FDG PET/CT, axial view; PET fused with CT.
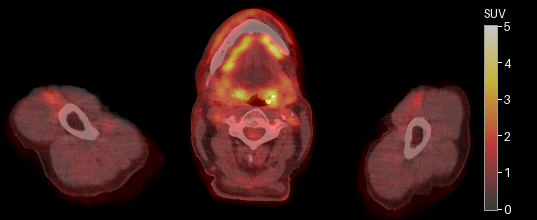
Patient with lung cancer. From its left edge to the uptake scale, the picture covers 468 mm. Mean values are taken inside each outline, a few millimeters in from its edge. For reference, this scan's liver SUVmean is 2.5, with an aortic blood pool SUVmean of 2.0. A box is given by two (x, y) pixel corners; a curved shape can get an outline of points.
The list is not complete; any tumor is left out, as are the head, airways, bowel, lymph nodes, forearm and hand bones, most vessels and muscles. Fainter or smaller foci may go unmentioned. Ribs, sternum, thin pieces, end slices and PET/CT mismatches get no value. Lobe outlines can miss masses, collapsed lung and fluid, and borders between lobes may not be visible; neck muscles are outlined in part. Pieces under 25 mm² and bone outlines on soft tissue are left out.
Level of the upper cervical spine.
[{"structure": "left humerus", "location": "(404, 116)-(430, 158)", "uptake": "SUVmean about 0.6"}, {"structure": "right humerus", "location": "(58, 103)-(96, 139)", "uptake": "SUVmean about 0.7"}, {"structure": "cervical vertebra", "location": "(225, 109)-(284, 148)", "uptake": "SUVmean about 1.3"}]
There is a focus of increased uptake at the level of the upper neck, right of the midline, in front of the spine (peak SUV 4.3 in this picture), at (235, 91)-(244, 97). There is a focus of increased uptake at the level of the upper neck, over 4 cm in front of the spine (peak SUV 4.2 in this picture), at (269, 46)-(281, 56). There is a focus of increased uptake at the level of the upper neck, left of the midline, in front of the spine (peak SUV 4.2 in this picture), at (266, 91)-(275, 103).